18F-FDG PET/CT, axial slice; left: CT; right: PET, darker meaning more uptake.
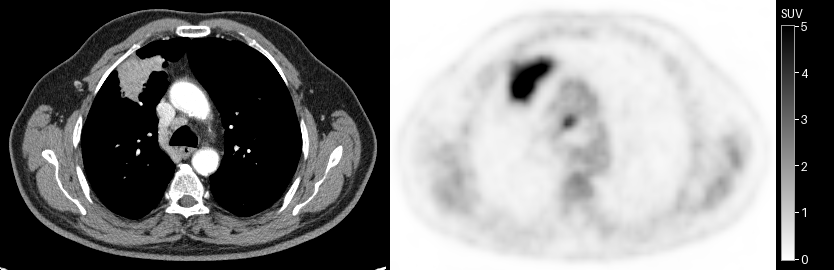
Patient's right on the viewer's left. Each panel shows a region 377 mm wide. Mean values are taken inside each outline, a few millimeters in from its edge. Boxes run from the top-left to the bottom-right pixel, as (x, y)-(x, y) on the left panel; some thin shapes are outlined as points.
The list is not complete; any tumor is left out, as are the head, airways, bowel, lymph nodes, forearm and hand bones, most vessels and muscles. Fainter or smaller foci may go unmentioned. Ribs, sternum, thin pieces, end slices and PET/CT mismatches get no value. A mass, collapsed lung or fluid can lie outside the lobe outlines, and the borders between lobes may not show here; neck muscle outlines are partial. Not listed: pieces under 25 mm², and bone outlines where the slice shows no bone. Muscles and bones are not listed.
The slice passes through the chest.
[{"structure": "left lower lobe", "location": "(209, 173)-(279, 216)", "uptake": "SUVmean 0.4"}, {"structure": "left upper lobe", "location": "(188, 39)-(302, 195)", "uptake": "SUVmean 0.3"}, {"structure": "right upper lobe", "location": "(81, 71)-(174, 218) and (137, 37)-(188, 67)", "uptake": "SUVmean 0.3"}, {"structure": "aorta", "location": "(171, 80)-(208, 118) and (192, 148)-(219, 175)", "uptake": "SUVmean 1.6"}]
Focal uptake in the right lung field, in or next to the right upper lobe, at (119, 58)-(162, 102): peak above SUV 5, the top of the scale. A focus of increased uptake lies in the chest, near the midline, at (173, 116)-(184, 127); peak SUV 3.9 in this picture.